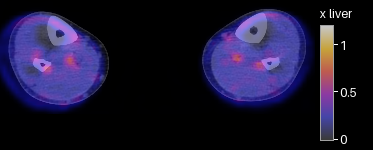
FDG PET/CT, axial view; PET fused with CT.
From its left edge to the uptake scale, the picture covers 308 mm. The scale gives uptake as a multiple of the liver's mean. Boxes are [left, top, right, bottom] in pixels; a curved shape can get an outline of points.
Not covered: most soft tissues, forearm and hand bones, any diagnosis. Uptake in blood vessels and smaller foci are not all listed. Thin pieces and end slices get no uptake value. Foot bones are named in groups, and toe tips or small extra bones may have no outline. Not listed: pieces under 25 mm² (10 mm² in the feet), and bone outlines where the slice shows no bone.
The slice passes through the lower legs.
On this slice:
Left fibula: [262, 57, 279, 69]
Right fibula: [33, 58, 50, 71]
Left tibia: [235, 12, 267, 43]; mean uptake 0.1 times the liver's
Right tibia: [47, 16, 77, 45]; mean uptake 0.3 times the liver's